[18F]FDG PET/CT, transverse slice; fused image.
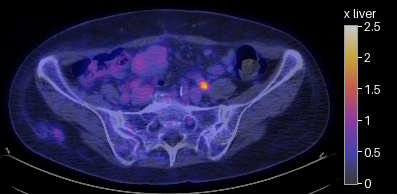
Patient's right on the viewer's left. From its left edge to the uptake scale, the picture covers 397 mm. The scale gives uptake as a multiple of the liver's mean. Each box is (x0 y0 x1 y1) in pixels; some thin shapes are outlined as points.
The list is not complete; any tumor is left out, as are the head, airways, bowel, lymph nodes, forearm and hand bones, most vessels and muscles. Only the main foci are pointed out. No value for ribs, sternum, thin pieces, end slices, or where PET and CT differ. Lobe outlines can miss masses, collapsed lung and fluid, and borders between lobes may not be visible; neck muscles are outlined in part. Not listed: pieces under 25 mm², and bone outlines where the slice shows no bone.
The slice passes through the pelvis.
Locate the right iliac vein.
At (131 88 145 104).
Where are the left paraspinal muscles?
At (177 153 198 166).
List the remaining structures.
Left iliac vein: (189 87 201 101)
Left iliac bone: outline 286,50 299,54 301,67 246,108 225,152 217,159 209,158 206,139 213,130 222,125 222,106 244,104 258,95 277,75; about 0.4 x liver
Left gluteus medius: outline 297,73 301,76 301,82 289,104 275,115 240,131 241,121 246,113; about 0.3 x liver
Right iliac bone: outline 51,55 57,62 62,80 79,98 92,105 119,112 119,129 135,141 134,160 130,164 124,164 116,157 103,124 94,111 70,99 39,76 40,61; about 0.5 x liver
Right gluteus medius: outline 41,83 93,116 100,124 103,136 99,137 56,114 41,95; about 0.3 x liver
Sacrum: (119 94 220 164); about 0.5 x liver
Right iliopsoas muscle: (73 84 118 107); about 0.4 x liver
Right paraspinal muscles: (141 152 166 167); about 0.4 x liver
Right iliac artery: (126 79 140 91) and (121 91 131 101)
Left psoas muscle: (208 79 234 97); about 0.3 x liver
Left gluteus maximus: (231 125 265 152); about 0.2 x liver
Right gluteus maximus: (78 132 111 159); about 0.3 x liver
Left iliac artery: (195 75 208 91)
Left iliacus muscle: outline 275,69 276,72 270,82 259,92 242,101 230,101 253,84 264,80
Focal uptake in the left iliac artery, at (202 84 206 87): up to 2.4 x liver.